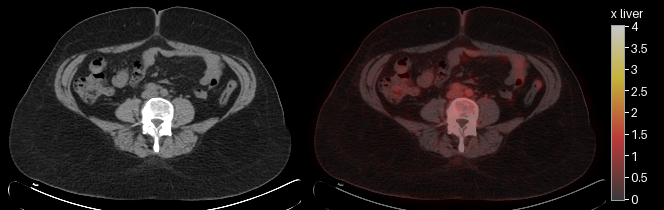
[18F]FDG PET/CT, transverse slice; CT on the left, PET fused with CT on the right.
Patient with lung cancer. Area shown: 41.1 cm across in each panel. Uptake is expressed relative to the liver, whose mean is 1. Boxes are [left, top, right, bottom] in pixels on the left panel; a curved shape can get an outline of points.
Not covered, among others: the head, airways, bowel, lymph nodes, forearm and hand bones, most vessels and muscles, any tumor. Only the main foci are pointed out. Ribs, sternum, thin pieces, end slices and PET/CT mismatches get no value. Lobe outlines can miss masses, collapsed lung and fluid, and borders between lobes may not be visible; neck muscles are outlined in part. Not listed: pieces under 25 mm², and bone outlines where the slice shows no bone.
Abdomen.
Anatomy and uptake:
Left common iliac artery: [160, 89, 167, 96]
Right common iliac artery: [146, 83, 159, 90]
Left deep back muscles: [161, 132, 195, 157]; mean uptake 0.3 times the liver's
Right deep back muscles: [114, 131, 151, 155]; mean uptake 0.3 times the liver's
Left psoas: [173, 99, 192, 124]; mean uptake 0.3 times the liver's
Right psoas: [118, 99, 140, 121]; mean uptake 0.3 times the liver's
Vertebrae (parts of two levels): [134, 98, 172, 135] and [147, 127, 153, 134] and [160, 128, 166, 134] and [153, 137, 158, 151]; mean uptake 0.7 times the liver's